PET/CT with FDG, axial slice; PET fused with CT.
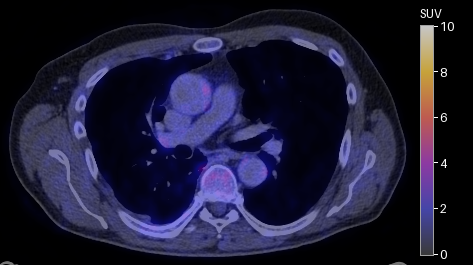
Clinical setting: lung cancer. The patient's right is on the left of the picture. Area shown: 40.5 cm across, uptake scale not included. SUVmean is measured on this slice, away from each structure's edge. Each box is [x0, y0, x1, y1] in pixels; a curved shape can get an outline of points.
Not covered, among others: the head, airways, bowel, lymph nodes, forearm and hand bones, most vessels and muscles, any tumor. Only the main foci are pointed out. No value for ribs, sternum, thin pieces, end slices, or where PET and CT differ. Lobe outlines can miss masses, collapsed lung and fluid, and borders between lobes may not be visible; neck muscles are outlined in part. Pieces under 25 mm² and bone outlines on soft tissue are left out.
Chest.
The left lower lobe is at [244, 153, 333, 224], SUVmean 0.5. Right lower lobe at [175, 153, 206, 213]. Left upper lobe, [227, 40, 346, 169], SUVmean 0.3. The right upper lobe is at [86, 54, 211, 223], SUVmean 0.5. The aorta is at [170, 73, 209, 113] and [238, 157, 266, 186], SUVmean 1.7. Pulmonary artery, outline 220,85 228,85 234,94 234,106 222,123 197,143 164,144 161,141 164,134 186,130 209,109 213,93 and [272, 142, 282, 153], SUVmean 1.5. The left deep back muscles are at [224, 224, 257, 244], SUVmean 1.0. The right deep back muscles are at [183, 224, 214, 243], SUVmean 1.1. Left scapula at outline 369,150 375,157 373,164 355,182 349,200 337,211 328,215 334,206 341,204 346,199 349,186 362,170 366,153. Right scapula: outline 53,149 59,150 67,158 70,182 81,202 90,212 100,216 106,227 81,206 69,186 66,167 49,153. Sternum at [194, 37, 221, 51]. Vertebrae (parts of two levels) [200, 165, 239, 203] and [201, 208, 211, 216] and [227, 210, 237, 216] and [200, 216, 237, 230]: SUVmean 2.4. The right ribs are at [86, 68, 106, 87] and [76, 96, 85, 110] and [75, 122, 85, 138] and [86, 150, 97, 179] and outline 195,198 199,200 199,209 173,236 150,235 133,229 120,215 122,211 135,221 150,227 162,227 179,219 193,205. Left ribs: [294, 39, 317, 49] and [329, 50, 343, 66] and [346, 84, 356, 104] and [340, 130, 349, 167] and outline 314,211 316,213 305,226 293,232 277,233 277,227 280,225 293,224.